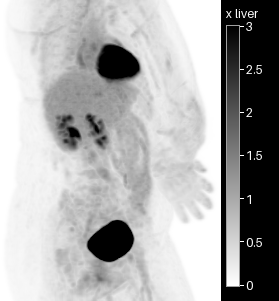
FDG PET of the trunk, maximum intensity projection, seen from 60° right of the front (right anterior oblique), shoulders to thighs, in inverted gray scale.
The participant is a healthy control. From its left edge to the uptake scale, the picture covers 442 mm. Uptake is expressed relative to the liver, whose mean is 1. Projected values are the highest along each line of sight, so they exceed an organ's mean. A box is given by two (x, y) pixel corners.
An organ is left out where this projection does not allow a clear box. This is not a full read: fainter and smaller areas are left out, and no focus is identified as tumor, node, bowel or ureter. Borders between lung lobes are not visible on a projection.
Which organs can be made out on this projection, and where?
[{"structure": "heart", "location": "(75, 39)-(141, 87)", "uptake": "peak above 3 times the liver's mean, the top of the scale"}, {"structure": "liver", "location": "(44, 69)-(144, 159)", "uptake": "projected value about 1.1 x the liver's mean"}, {"structure": "left kidney", "location": "(82, 109)-(114, 151)", "uptake": "peak above 3 times the liver's mean, the top of the scale"}, {"structure": "right kidney", "location": "(52, 111)-(86, 156)", "uptake": "peak above 3 times the liver's mean, the top of the scale"}, {"structure": "urinary bladder", "location": "(86, 225)-(134, 262)", "uptake": "peak above 3 times the liver's mean, the top of the scale"}]
Further areas of uptake project over the abdomen or pelvis at (105, 219)-(132, 232); peak above 3 times the liver's mean, the top of the scale.